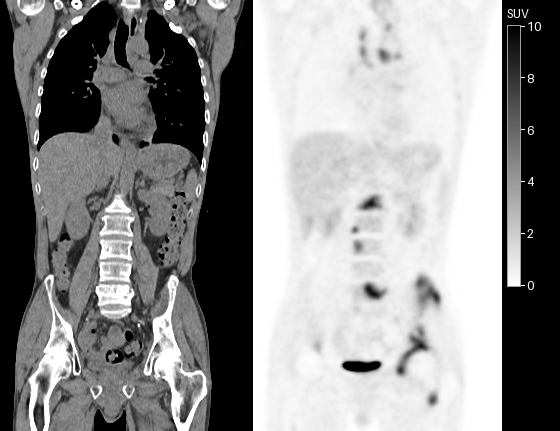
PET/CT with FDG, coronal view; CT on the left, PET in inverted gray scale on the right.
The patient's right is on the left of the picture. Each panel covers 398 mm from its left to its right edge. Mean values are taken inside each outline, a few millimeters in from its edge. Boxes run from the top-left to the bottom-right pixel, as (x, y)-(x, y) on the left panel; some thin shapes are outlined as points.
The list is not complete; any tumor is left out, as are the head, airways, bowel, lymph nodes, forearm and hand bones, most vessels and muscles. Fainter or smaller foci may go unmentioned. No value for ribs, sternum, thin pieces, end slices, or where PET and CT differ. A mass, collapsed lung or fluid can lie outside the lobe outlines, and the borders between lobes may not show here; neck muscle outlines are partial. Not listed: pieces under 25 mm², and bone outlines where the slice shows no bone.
The plane lies in the middle of the trunk.
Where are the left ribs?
At (170, 22)-(181, 33) and (187, 37)-(194, 46) and (198, 60)-(202, 66) and (201, 77)-(205, 85) and (203, 94)-(207, 102) and (204, 111)-(208, 123) and (203, 133)-(206, 147) and (201, 159)-(204, 170) and (196, 184)-(200, 196) and (189, 210)-(191, 215).
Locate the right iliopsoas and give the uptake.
Outline (95, 219) (97, 219) (99, 228) (94, 282) (89, 289) (86, 301) (80, 309) (77, 321) (71, 325) (62, 318) (54, 303) (53, 292) (62, 307) (70, 306) (74, 272) (81, 259); SUVmean 0.6.
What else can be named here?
Left gluteus medius: outline (181, 283) (188, 290) (195, 309) (200, 334) (202, 335) (204, 354) (204, 364) (202, 366) (198, 366) (196, 363) (196, 356) (189, 335) (184, 331) (179, 313) (175, 308) (178, 305) (185, 311) (189, 301) (187, 292) (182, 288); SUVmean 0.8
Right middle lobe: (40, 77)-(99, 115); SUVmean 0.5
Left iliopsoas: (154, 290)-(162, 314)
Right kidney: (65, 201)-(89, 237); SUVmean 2.0
Right inferior pubic (ischiopubic) ramus: (89, 384)-(100, 398); SUVmean 0.6
Stomach: (137, 144)-(188, 179); SUVmean 1.6
Right gluteus medius: (16, 285)-(44, 370); SUVmean 0.6
Left clavicle: (164, 0)-(173, 6)
Left kidney: (137, 189)-(170, 235); SUVmean 1.9
Right ribs: (71, 17)-(81, 25) and (59, 30)-(66, 38) and (48, 51)-(53, 57) and (41, 69)-(45, 78) and (38, 86)-(42, 95) and (35, 105)-(40, 117) and (34, 131)-(38, 143) and (34, 157)-(37, 170) and (35, 182)-(39, 194)
Urinary bladder: (87, 360)-(131, 374); peak above SUV 10, the top of the scale
Left gluteus minimus: outline (174, 309) (178, 313) (181, 333) (185, 337) (185, 342) (193, 358) (193, 366) (189, 366) (186, 363) (186, 358) (179, 348) (172, 329) (171, 315); SUVmean 0.9
Left inferior pubic (ischiopubic) ramus: (122, 384)-(133, 398); SUVmean 0.7
Right clavicle: (71, 0)-(80, 8)
Right lower lobe: (38, 103)-(99, 149) and (113, 137)-(116, 141); SUVmean 0.4
Inferior vena cava: (93, 118)-(112, 147) and (96, 167)-(109, 188); SUVmean 1.0
Left psoas: (133, 217)-(155, 299); SUVmean 0.6
Pulmonary artery: (100, 69)-(124, 81) and (135, 62)-(150, 74); SUVmean 1.0
Left humerus: (207, 0)-(227, 8); SUVmean 0.2
Left atrium: (104, 82)-(141, 125); SUVmean 0.9
Left upper lobe: (145, 11)-(203, 110); SUVmean 0.5
Right scapula: (54, 0)-(61, 8)
Vertebrae (parts of six levels): (121, 0)-(139, 6) and (106, 199)-(129, 211) and (99, 216)-(133, 235) and (99, 240)-(131, 259) and (99, 262)-(130, 280) and (95, 285)-(133, 304); SUVmean 1.6 away from the foci
Aorta: (119, 156)-(134, 190) and (128, 39)-(148, 53) and (132, 144)-(134, 149); SUVmean 1.0
Liver: (38, 133)-(120, 241); SUVmean 1.7
Pancreas: (153, 184)-(173, 196); SUVmean 1.1
Sacrum: (101, 307)-(130, 318); SUVmean 1.2
Right femur: (29, 352)-(70, 430); SUVmean 0.4
Right ilium and acetabulum: outline (49, 274) (52, 275) (53, 303) (60, 316) (70, 326) (72, 344) (77, 352) (80, 367) (78, 374) (73, 374) (73, 365) (63, 357) (45, 355) (46, 352) (43, 351) (48, 342) (52, 325) (52, 311) (45, 283) (43, 282) (46, 275); SUVmean 1.1
Right upper lobe: (46, 4)-(114, 80); SUVmean 0.5
Left femur: (154, 354)-(206, 430); SUVmean 0.5 outside the focus
Right gluteus minimus: outline (46, 307) (48, 307) (50, 313) (50, 331) (45, 339) (44, 346) (33, 363) (31, 363) (31, 354) (34, 351) (34, 345) (43, 325) (43, 315); SUVmean 0.9
Spleen: (186, 169)-(196, 200); SUVmean 1.3
Right atrium: (100, 116)-(108, 123)
Left scapula: (187, 0)-(194, 3)
Left adrenal gland: (135, 178)-(141, 188)
Right humerus: (17, 0)-(44, 14); SUVmean 0.4
Left lower lobe: (140, 109)-(203, 162); SUVmean 0.5
Left ilium and acetabulum: outline (170, 275) (177, 277) (177, 291) (175, 292) (171, 309) (170, 323) (179, 355) (177, 357) (164, 357) (155, 363) (154, 361) (151, 365) (150, 374) (145, 374) (144, 367) (154, 340) (153, 320) (164, 314) (169, 303) (168, 281); SUVmean 1.7 away from the foci
There is a focus of increased uptake at the edge of the spine (peak SUV 9.5 in this picture), at (106, 195)-(127, 209). Focal uptake in the spine, at (110, 283)-(131, 299): peak SUV 9.4 in this picture. An area of increased uptake lies in the left hip bone, covering (143, 328)-(175, 374); peak SUV 9.3 in this picture. Focal uptake at the edge of the left ilium, at (163, 277)-(186, 304): peak SUV 8.3 in this picture. Focal uptake in the left femur, at (175, 394)-(183, 404): peak SUV 6.8 in this picture. A focus of increased uptake lies in the chest, near the midline, next to the aorta, at (124, 49)-(138, 63); peak SUV 6.3 in this picture.